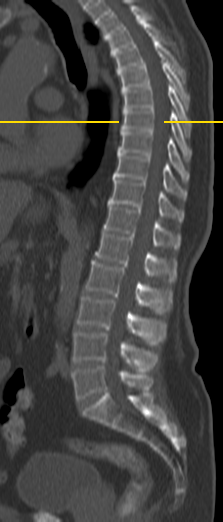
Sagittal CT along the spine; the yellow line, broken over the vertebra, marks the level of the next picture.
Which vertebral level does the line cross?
Level: T8.
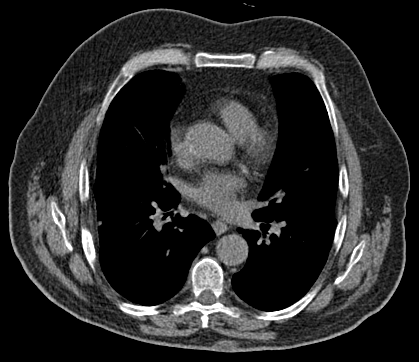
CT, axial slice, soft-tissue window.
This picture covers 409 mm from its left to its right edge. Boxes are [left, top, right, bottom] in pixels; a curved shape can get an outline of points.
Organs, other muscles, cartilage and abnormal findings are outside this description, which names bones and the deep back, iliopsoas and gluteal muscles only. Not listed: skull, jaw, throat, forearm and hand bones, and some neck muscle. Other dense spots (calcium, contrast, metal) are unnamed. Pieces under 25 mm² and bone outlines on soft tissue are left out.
[{"structure": "part of T7", "location": "[202, 315, 207, 325]"}, {"structure": "T8 vertebra", "location": "[192, 258, 222, 296] and [174, 301, 239, 316]"}, {"structure": "left 5th rib", "location": "outline 322,75 322,82 335,115 336,131 332,130 325,101 315,83 315,81 319,83 322,80"}, {"structure": "left 6th rib", "location": "[340, 168, 347, 196]"}, {"structure": "left 7th rib", "location": "[334, 218, 345, 253]"}, {"structure": "left 8th rib", "location": "outline 314,291 307,304 291,316 278,319 257,317 265,312 290,308"}, {"structure": "right 5th rib", "location": "[100, 77, 127, 113]"}, {"structure": "right 6th rib", "location": "[80, 164, 88, 202]"}, {"structure": "right 7th rib", "location": "[83, 231, 94, 268]"}, {"structure": "right 8th rib", "location": "[120, 305, 157, 314]"}, {"structure": "sternum", "location": "[195, 53, 253, 67]"}, {"structure": "left scapula", "location": "[335, 243, 363, 282]"}, {"structure": "right scapula", "location": "[52, 205, 71, 249]"}, {"structure": "left deep back muscles", "location": "[211, 314, 253, 330]"}, {"structure": "right deep back muscles", "location": "[158, 312, 199, 330]"}]